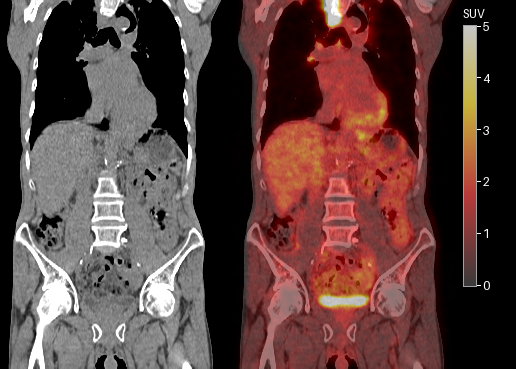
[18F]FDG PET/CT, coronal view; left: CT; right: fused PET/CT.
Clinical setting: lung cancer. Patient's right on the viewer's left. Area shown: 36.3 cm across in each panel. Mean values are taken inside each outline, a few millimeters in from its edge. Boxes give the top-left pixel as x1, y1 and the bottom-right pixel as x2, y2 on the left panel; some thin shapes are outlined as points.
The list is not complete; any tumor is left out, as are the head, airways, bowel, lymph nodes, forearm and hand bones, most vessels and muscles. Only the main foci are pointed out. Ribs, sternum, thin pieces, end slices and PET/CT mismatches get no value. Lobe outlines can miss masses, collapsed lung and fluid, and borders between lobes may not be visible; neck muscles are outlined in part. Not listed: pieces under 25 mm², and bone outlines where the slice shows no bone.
The plane lies in the middle of the trunk.
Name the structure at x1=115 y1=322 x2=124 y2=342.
Left inferior pubic (ischiopubic) ramus, SUVmean 1.0.
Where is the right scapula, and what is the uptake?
At x1=24 y1=0 x2=44 y2=21; SUVmean 1.1.
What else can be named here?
Right atrium: x1=90 y1=96 x2=103 y2=111
Left femur: x1=145 y1=287 x2=174 y2=316 and x1=181 y1=362 x2=191 y2=368; SUVmean 0.6
Urinary bladder: x1=82 y1=294 x2=134 y2=308; peak above SUV 5, the top of the scale
Left ventricle: x1=118 y1=88 x2=149 y2=119; SUVmean 1.8, below the liver
Left gluteus medius: x1=190 y1=255 x2=199 y2=291; SUVmean 0.6
Right inferior pubic (ischiopubic) ramus: x1=92 y1=324 x2=100 y2=342
Left ribs: x1=162 y1=0 x2=169 y2=6 and x1=175 y1=17 x2=180 y2=25 and x1=181 y1=39 x2=185 y2=53 and x1=184 y1=69 x2=187 y2=78 and x1=183 y1=90 x2=187 y2=104 and x1=184 y1=118 x2=189 y2=130 and x1=186 y1=144 x2=191 y2=175
Pulmonary artery: x1=80 y1=47 x2=110 y2=59 and x1=121 y1=34 x2=134 y2=46; SUVmean 1.4, below the liver
Left iliac vein: x1=138 y1=268 x2=142 y2=274
Aorta: x1=104 y1=133 x2=117 y2=171 and x1=115 y1=19 x2=129 y2=29; SUVmean 1.7, below the liver
Right ilium and acetabulum: outline 22,223 26,223 32,243 45,257 49,258 68,275 77,300 76,312 74,303 63,293 60,291 45,291 43,289 44,275 37,258 25,244 15,239 16,232; SUVmean 1.1
Right upper lobe: x1=40 y1=0 x2=95 y2=50; SUVmean 0.4, well below the liver
Right gluteus medius: x1=13 y1=245 x2=27 y2=301; SUVmean 0.8
Left gluteus minimus: x1=178 y1=255 x2=191 y2=297; SUVmean 0.7
Pancreas: x1=134 y1=152 x2=149 y2=164; SUVmean 2.0, similar to the liver
Left ilium and acetabulum: outline 191,229 197,230 201,236 202,244 191,248 182,258 173,275 172,289 168,291 166,289 156,289 149,297 144,298 142,302 143,308 139,310 140,292 146,279 181,250; SUVmean 1.0
Left scapula: x1=183 y1=0 x2=200 y2=12; SUVmean 0.9
Inferior vena cava: x1=84 y1=109 x2=102 y2=123 and x1=88 y1=152 x2=98 y2=173; SUVmean 1.5, below the liver
Left iliopsoas: outline 128,195 133,197 147,217 152,241 156,248 162,253 169,253 180,247 174,256 151,272 146,272 132,246 125,214 and x1=167 y1=318 x2=175 y2=336; SUVmean 0.9
Liver: x1=31 y1=122 x2=93 y2=213 and x1=96 y1=135 x2=102 y2=138; SUVmean 2.2
Right ribs: x1=44 y1=9 x2=50 y2=20 and x1=37 y1=34 x2=41 y2=44 and x1=33 y1=58 x2=37 y2=68 and x1=32 y1=79 x2=36 y2=91 and x1=29 y1=103 x2=34 y2=117 and x1=26 y1=127 x2=29 y2=139 and x1=26 y1=150 x2=28 y2=168 and x1=29 y1=180 x2=34 y2=188
Myocardium: outline 138,84 143,84 155,99 156,117 149,124 144,123 144,120 150,113 150,99 136,87 and x1=113 y1=111 x2=125 y2=121; SUVmean 2.4, similar to the liver
Left iliac artery: outline 122,238 125,238 128,242 130,242 131,246 133,247 133,252 136,255 140,262 140,267 137,265 135,261 134,253 132,252 130,248 128,248 127,246 125,246 122,243 121,241
Stomach: x1=124 y1=127 x2=175 y2=164; SUVmean 1.7, below the liver
Right iliac vein: x1=83 y1=236 x2=91 y2=256 and x1=75 y1=264 x2=81 y2=274
Right lower lobe: x1=29 y1=75 x2=88 y2=145 and x1=101 y1=122 x2=105 y2=128; SUVmean 0.3, well below the liver
Left upper lobe: x1=132 y1=0 x2=181 y2=89 and x1=119 y1=6 x2=133 y2=25; SUVmean 0.4, well below the liver
Right gluteus minimus: x1=26 y1=251 x2=39 y2=297; SUVmean 0.8
Right middle lobe: x1=37 y1=47 x2=83 y2=81; SUVmean 0.4, well below the liver
Right iliopsoas: outline 83,189 86,189 90,199 89,231 81,254 76,258 70,271 64,271 55,261 45,256 37,244 51,251 59,251 63,245 64,247 66,246 66,221 73,209 73,204 79,191 and x1=45 y1=328 x2=51 y2=338; SUVmean 1.0
Right iliac artery: x1=80 y1=257 x2=86 y2=263
Left lower lobe: x1=150 y1=51 x2=187 y2=154; SUVmean 0.3, well below the liver
Vertebrae (parts of five levels): x1=101 y1=0 x2=119 y2=12 and x1=103 y1=13 x2=109 y2=16 and x1=94 y1=178 x2=119 y2=196 and x1=91 y1=200 x2=123 y2=220 and x1=92 y1=225 x2=126 y2=246; SUVmean 1.6
Left atrium: x1=88 y1=58 x2=134 y2=108; SUVmean 1.6, below the liver
Right femur: outline 52,287 61,288 69,294 69,310 51,319 42,330 41,349 44,368 28,368 29,358 37,334 38,303 43,292; SUVmean 0.7
Left humerus: x1=193 y1=0 x2=204 y2=3
There is a focus of increased uptake in the chest, near the midline, next to the right upper lobe and the spine (peak above SUV 5, the top of the scale), at x1=90 y1=0 x2=109 y2=25.